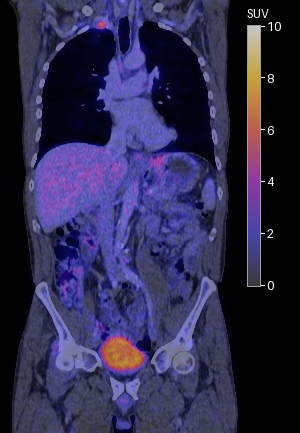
FDG PET/CT, coronal slice; fused image.
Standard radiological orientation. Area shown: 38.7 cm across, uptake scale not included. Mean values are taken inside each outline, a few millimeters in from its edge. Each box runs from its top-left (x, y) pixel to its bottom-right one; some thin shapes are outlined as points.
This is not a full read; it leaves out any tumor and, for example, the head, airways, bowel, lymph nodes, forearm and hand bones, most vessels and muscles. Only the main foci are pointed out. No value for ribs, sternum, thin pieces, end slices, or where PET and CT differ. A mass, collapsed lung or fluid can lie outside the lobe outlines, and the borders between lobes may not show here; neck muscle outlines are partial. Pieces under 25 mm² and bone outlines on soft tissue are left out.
The plane lies in the middle of the trunk.
The left adrenal gland is at (142, 193) to (150, 205). Urinary bladder (99, 341) to (146, 372): peak SUV 7.8 in this picture. Liver, (34, 142) to (126, 233), SUVmean 2.7. Left lower lobe, (160, 111) to (215, 166), SUVmean 0.4, well below the liver. Right lower lobe, (35, 112) to (110, 164), SUVmean 0.4, well below the liver. The right middle lobe is at (42, 94) to (108, 119), SUVmean 0.5, well below the liver. Left upper lobe, (139, 22) to (207, 125), SUVmean 0.5, well below the liver. The right upper lobe is at (42, 30) to (114, 98), SUVmean 0.5, well below the liver. Pancreas (151, 186) to (174, 201): SUVmean 1.8, below the liver. The spleen is at (202, 178) to (213, 209), SUVmean 1.7, below the liver. The left thyroid lobe is at (128, 0) to (133, 21). The right thyroid lobe is at (113, 2) to (119, 16). Myocardium, (141, 122) to (174, 149), SUVmean 1.6, below the liver. The left atrium is at (114, 99) to (157, 138), SUVmean 1.7, below the liver. Right atrium, (111, 126) to (129, 140), SUVmean 1.9, below the liver. Left ventricle (144, 126) to (164, 140): SUVmean 1.8, below the liver. Aorta outline (133, 180) (138, 187) (136, 203) (122, 232) (120, 252) (115, 254) (115, 236) (121, 215) (123, 195) (125, 194) (125, 189) and (123, 52) to (144, 68): SUVmean 2.2, below the liver. Left iliac artery outline (121, 261) (140, 279) (150, 309) (152, 323) (149, 323) (144, 291) (140, 286) (126, 278): SUVmean 2.0, below the liver. The right iliac artery is at (111, 279) to (116, 288). Right external iliac artery: (92, 330) to (96, 336). Left common iliac vein: (115, 268) to (125, 282). Left external iliac vein: (149, 324) to (154, 340). Right external iliac vein: (92, 336) to (98, 346). Right common iliac vein at (109, 272) to (113, 280). Inferior vena cava, (99, 182) to (116, 267) and (104, 135) to (125, 162), SUVmean 1.9, below the liver. Portal and splenic vein: (147, 187) to (155, 194) and (80, 199) to (83, 201). Pulmonary artery (106, 73) to (146, 96): SUVmean 2.0, below the liver. The left gluteus medius is at (207, 292) to (224, 357), SUVmean 0.7. Right gluteus medius (22, 311) to (40, 355): SUVmean 0.6. Left gluteus minimus (195, 311) to (209, 363): SUVmean 0.7. Right gluteus minimus (40, 304) to (53, 351): SUVmean 0.6. The left iliopsoas is at outline (143, 251) (149, 255) (161, 274) (170, 309) (173, 309) (178, 304) (183, 304) (199, 287) (195, 305) (185, 317) (185, 320) (181, 322) (176, 333) (165, 342) (158, 342) (155, 338) (151, 309) (144, 283) (139, 273) (139, 255) and (183, 373) to (198, 396), SUVmean 0.8. Right iliopsoas, (52, 296) to (92, 346) and (48, 375) to (67, 396), SUVmean 0.9. Left ilium, acetabulum and superior pubic ramus outline (203, 276) (208, 277) (215, 285) (215, 288) (199, 309) (199, 314) (194, 322) (190, 336) (191, 344) (187, 350) (175, 351) (165, 370) (158, 372) (151, 363) (153, 354) (159, 347) (169, 343) (177, 335) (182, 324) (188, 318) (189, 313) (198, 301): SUVmean 1.4. Left pubic bone (126, 379) to (138, 398): SUVmean 1.6. Right ilium, acetabulum and superior pubic ramus outline (41, 281) (44, 281) (49, 299) (75, 344) (96, 352) (100, 366) (93, 370) (85, 370) (81, 366) (80, 368) (76, 366) (75, 355) (59, 350) (57, 328) (47, 307) (35, 291): SUVmean 1.3. The right pubic bone is at (111, 379) to (122, 400), SUVmean 1.6. Left clavicle: (153, 2) to (162, 12). Right clavicle: (82, 6) to (91, 14). Left femur, (172, 351) to (193, 374), SUVmean 0.8. The right femur is at (56, 351) to (73, 370), SUVmean 1.2. The right ribs are at (78, 26) to (88, 33) and (56, 43) to (63, 50) and (43, 62) to (48, 70) and (40, 79) to (44, 87) and (36, 96) to (40, 104) and (37, 109) to (41, 117) and (36, 127) to (40, 140) and (31, 154) to (36, 166) and (29, 180) to (32, 188) and (32, 219) to (38, 230). Left ribs: (158, 22) to (169, 29) and (184, 37) to (189, 46) and (198, 58) to (204, 65) and (203, 73) to (207, 81) and (208, 92) to (211, 98) and (210, 107) to (213, 117) and (211, 129) to (216, 143) and (214, 156) to (220, 168) and (218, 187) to (221, 198) and (210, 229) to (215, 237).
A focus of increased uptake lies in the lower neck or upper chest, right of the midline, next to the right upper lobe, at (97, 21) to (105, 29); peak SUV 6.0 in this picture. Focal uptake in the lower chest or upper abdomen, left of the midline, at (153, 157) to (161, 164): peak SUV 4.2 in this picture.